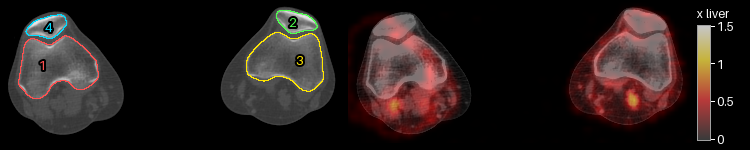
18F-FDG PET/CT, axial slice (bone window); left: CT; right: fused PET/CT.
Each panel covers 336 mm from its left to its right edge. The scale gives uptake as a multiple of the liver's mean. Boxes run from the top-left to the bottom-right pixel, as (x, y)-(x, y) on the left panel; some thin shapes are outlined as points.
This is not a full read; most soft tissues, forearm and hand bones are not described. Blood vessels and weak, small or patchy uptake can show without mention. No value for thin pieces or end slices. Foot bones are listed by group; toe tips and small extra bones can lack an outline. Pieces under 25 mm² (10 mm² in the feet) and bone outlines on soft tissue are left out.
At or near the knees.
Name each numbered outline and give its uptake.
1: right femur, mean uptake 0.2 times the liver's
2: left patella, mean uptake 0.1 times the liver's
3: left femur, mean uptake 0.1 times the liver's
4: right patella, mean uptake 0.2 times the liver's